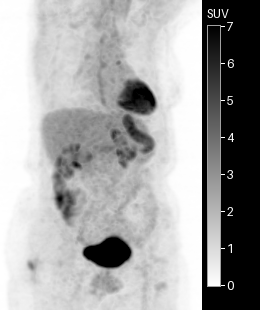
FDG PET maximum intensity projection (MIP), seen from 25° right of the front (right anterior oblique), from the shoulders to the upper thighs; darker means more uptake.
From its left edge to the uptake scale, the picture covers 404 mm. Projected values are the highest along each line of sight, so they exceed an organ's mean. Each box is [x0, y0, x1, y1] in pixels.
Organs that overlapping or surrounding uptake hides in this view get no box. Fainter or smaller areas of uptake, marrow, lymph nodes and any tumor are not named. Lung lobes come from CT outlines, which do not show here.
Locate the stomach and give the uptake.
At [118, 111, 155, 171]; peak SUV 6.4 in this picture.
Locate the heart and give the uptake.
At [88, 65, 157, 117]; peak above SUV 7, the top of the scale.
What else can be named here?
Urinary bladder: [81, 234, 132, 273]; peak above SUV 7, the top of the scale
Left kidney: [106, 122, 134, 172]; peak SUV 5.6 in this picture
Liver: [41, 108, 151, 171]; projected value about SUV 3.0
Right kidney: [50, 141, 84, 187]; peak SUV 6.8 in this picture
A focus of increased uptake lies over the gallbladder, at [85, 154, 92, 162]; peak SUV 4.8 in this picture.
Further increased uptake at [54, 189, 75, 219] (peak above SUV 7, the top of the scale) lies outside the named organs, though on this projection it may overlap them.